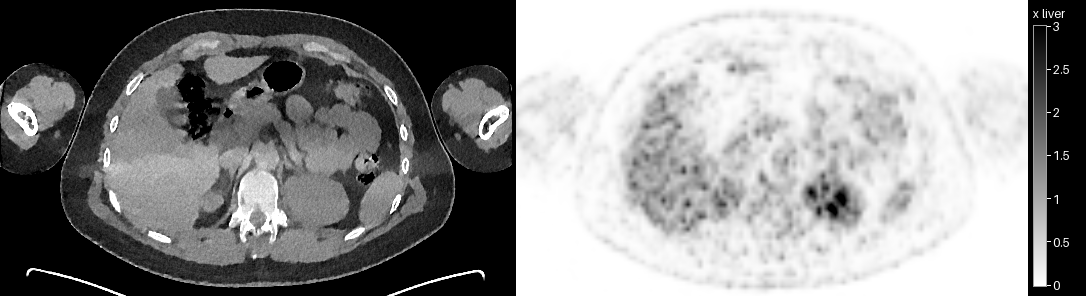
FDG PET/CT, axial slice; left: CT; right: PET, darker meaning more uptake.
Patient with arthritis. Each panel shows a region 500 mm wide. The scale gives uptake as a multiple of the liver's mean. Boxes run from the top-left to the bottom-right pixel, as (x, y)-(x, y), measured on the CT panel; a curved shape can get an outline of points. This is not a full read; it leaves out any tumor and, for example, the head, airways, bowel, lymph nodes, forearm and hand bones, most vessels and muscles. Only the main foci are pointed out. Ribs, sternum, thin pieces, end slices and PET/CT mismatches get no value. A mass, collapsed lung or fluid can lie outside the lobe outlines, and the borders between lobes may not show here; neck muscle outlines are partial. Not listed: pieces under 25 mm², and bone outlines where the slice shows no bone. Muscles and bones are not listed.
Abdominal level.
Outlined structures:
- Left adrenal gland: (285, 159)-(298, 170)
- Right adrenal gland: (227, 168)-(235, 179)
- Gallbladder: (155, 87)-(183, 124); mean uptake 0.7 times the liver's
- Left kidney: (287, 176)-(349, 224); mean uptake 1.8 times the liver's
- Right kidney: (201, 190)-(223, 212)
- Liver: (110, 64)-(218, 232) and (204, 54)-(266, 83); here 1.0 times the whole liver's mean
- Pancreas: (230, 102)-(280, 138) and (282, 122)-(294, 146); mean uptake 0.7 times the liver's
- Spleen: (361, 171)-(398, 224); mean uptake 0.7 times the liver's
- Stomach: (229, 57)-(304, 113); mean uptake 0.1 times the liver's
- Aorta: (253, 145)-(278, 169); mean uptake 0.9 times the liver's
- Inferior vena cava: (219, 147)-(246, 169); mean uptake 0.6 times the liver's
- Portal and splenic vein: (273, 120)-(298, 159)
Increased uptake in or close to the left kidney lies at (291, 187)-(300, 199), (306, 185)-(312, 190) and (309, 188)-(331, 217); brightest of these: peak above 3 times the liver's mean, the top of the scale.